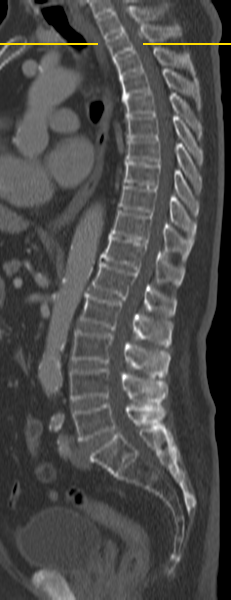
Sagittal CT along the spine; the yellow line, broken over the vertebra, marks the level of the next picture.
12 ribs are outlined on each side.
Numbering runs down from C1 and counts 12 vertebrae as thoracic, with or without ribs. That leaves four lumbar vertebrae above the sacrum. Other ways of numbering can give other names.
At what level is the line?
Level: T2.
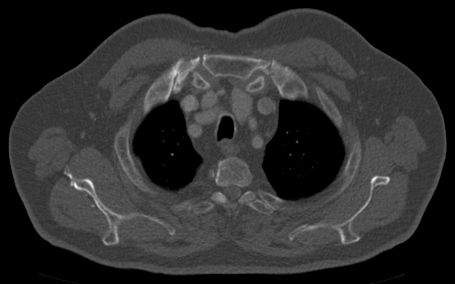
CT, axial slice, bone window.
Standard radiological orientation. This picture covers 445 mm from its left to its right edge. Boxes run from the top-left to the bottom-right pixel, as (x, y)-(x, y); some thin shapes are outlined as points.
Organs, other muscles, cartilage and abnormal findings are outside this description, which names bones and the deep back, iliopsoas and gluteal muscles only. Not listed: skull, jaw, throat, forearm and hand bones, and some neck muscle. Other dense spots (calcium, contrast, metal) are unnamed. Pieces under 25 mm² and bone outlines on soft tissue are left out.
T2 vertebra at (215, 158)-(250, 186) and (216, 201)-(226, 206). The part of T3 is at (239, 192)-(272, 214) and (195, 202)-(212, 212) and (211, 193)-(226, 200). Left 1st rib at (272, 62)-(306, 98). Left 2nd rib: (318, 91)-(340, 126). The left 3rd rib is at outline (357, 142) (360, 150) (356, 169) (350, 183) (334, 196) (346, 181) (344, 170) and (259, 192)-(282, 208). The right 1st rib is at outline (180, 60) (182, 62) (171, 82) (168, 98) (165, 101) (160, 99) (144, 112) (147, 91). Right 2nd rib: outline (121, 131) (125, 131) (129, 156) (148, 190) (133, 183) (118, 158) (115, 139). Sternum: (201, 54)-(262, 79). The left clavicle is at (246, 75)-(265, 91). Right clavicle at (192, 72)-(209, 88). Left scapula: outline (376, 175) (387, 176) (389, 181) (373, 189) (367, 205) (353, 219) (351, 230) (359, 238) (356, 241) (343, 243) (336, 230) (323, 227) (299, 232) (291, 238) (302, 225) (313, 225) (321, 220) (329, 224) (347, 220) (367, 200) (370, 181). The right scapula is at outline (71, 176) (91, 180) (97, 196) (111, 210) (155, 217) (165, 222) (173, 233) (171, 235) (162, 224) (135, 215) (120, 223) (116, 243) (104, 243) (107, 220) (88, 194) (71, 185). Left deep back muscles: (238, 210)-(271, 239). The right deep back muscles are at (192, 208)-(226, 236).